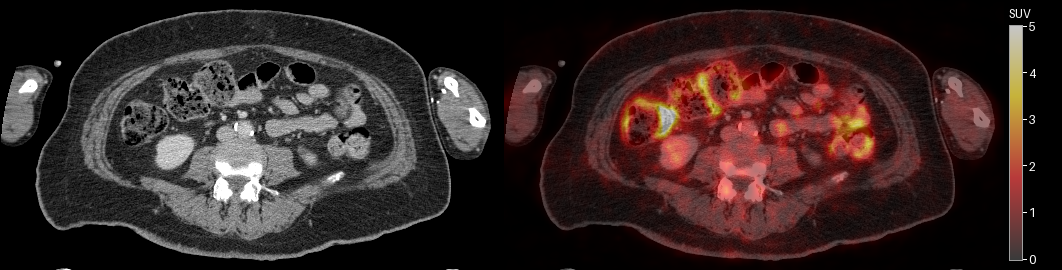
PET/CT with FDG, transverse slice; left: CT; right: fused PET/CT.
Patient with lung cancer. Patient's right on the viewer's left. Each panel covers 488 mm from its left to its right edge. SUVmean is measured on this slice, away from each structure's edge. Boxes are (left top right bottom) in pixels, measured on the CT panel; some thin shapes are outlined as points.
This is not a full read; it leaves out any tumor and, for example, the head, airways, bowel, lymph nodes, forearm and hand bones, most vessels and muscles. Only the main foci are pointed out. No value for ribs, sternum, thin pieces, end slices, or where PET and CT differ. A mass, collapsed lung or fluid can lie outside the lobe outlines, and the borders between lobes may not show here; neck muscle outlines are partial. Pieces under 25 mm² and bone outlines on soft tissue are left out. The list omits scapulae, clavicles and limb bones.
Lower abdomen, at the iliac crests.
[{"structure": "left kidney", "location": "(304 152 314 162)"}, {"structure": "right kidney", "location": "(155 135 193 168)"}, {"structure": "aorta", "location": "(237 121 253 136)"}, {"structure": "IVC", "location": "(217 126 234 140)"}, {"structure": "left paraspinal muscles", "location": "(241 197 302 237)", "uptake": "mean SUV 0.7"}, {"structure": "right paraspinal muscles", "location": "(169 195 230 230)", "uptake": "mean SUV 0.7"}, {"structure": "left psoas muscle", "location": "(266 146 294 182)", "uptake": "mean SUV 1.1"}, {"structure": "right psoas muscle", "location": "(186 146 211 180)", "uptake": "mean SUV 0.9"}, {"structure": "left pelvic bone", "location": "(323 171 344 185)"}, {"structure": "vertebrae (parts of two levels)", "location": "outline 217,160 225,161 235,169 257,161 262,166 257,177 260,185 277,193 261,188 254,200 251,192 244,188 251,180 250,176 226,174 222,177 227,187 220,189 217,199 214,184 223,176 215,168 and (221 189 231 197) and (241 191 250 199)"}]
There is also increased uptake at (154 106 171 134) (peak above the display maximum of SUV 5).